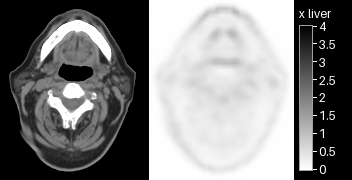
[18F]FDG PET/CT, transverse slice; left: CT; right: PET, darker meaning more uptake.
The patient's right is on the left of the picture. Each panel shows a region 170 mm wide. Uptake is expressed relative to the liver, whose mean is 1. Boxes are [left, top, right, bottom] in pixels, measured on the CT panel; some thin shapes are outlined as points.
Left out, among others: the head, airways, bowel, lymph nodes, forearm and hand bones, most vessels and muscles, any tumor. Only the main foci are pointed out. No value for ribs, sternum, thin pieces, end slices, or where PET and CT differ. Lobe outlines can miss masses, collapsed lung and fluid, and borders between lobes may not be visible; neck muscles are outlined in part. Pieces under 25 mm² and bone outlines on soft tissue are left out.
Level of the upper cervical spine.
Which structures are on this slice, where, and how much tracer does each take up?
The cervical vertebra is at [64, 83, 82, 97] and outline 49,90 51,96 71,113 86,102 91,104 91,108 79,115 74,128 70,125 64,127 61,114 51,105 and [91, 92, 95, 99].